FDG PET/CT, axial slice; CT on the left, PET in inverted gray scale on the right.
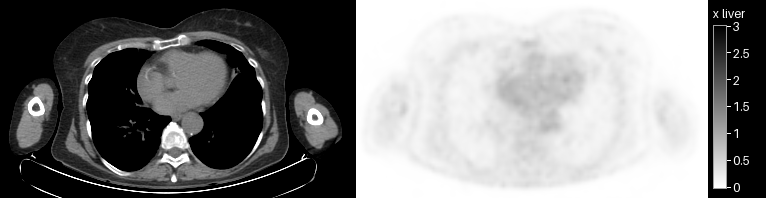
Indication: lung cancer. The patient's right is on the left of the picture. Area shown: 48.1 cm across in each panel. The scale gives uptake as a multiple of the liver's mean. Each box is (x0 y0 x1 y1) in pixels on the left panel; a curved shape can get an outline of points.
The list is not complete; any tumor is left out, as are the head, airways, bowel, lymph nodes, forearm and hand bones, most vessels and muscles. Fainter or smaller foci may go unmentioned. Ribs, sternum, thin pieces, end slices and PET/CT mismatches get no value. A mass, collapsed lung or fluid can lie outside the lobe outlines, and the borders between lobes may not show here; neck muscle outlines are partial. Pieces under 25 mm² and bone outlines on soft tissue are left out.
Chest.
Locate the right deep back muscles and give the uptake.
At (143 165 171 178); mean uptake 0.3 times the liver's.
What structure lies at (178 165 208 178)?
Left deep back muscles, mean uptake 0.3 times the liver's.
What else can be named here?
Right lower lobe: (90 107 169 170); mean uptake 0.2 times the liver's
Right ventricle: (157 50 196 74); mean uptake 0.6 times the liver's
Vertebrae (parts of two levels): (162 126 187 149) and (157 155 188 166) and (172 176 175 181)
Left lower lobe: (189 69 262 168); mean uptake 0.2 times the liver's
Right ribs: (110 46 120 51) and (91 59 99 66) and (85 74 90 84) and (83 94 87 106) and (87 121 91 137) and (103 160 129 175)
Sternum: (155 37 181 48)
Left ribs: (232 44 243 51) and (249 59 256 67) and (257 77 263 87) and (261 101 265 114) and (246 133 262 158)
Right middle lobe: (86 48 148 122); mean uptake 0.2 times the liver's
Aorta: (181 112 202 134); mean uptake 0.7 times the liver's
Left atrium: (156 89 198 113); mean uptake 0.7 times the liver's
Right atrium: (136 67 165 102); mean uptake 0.7 times the liver's
Left humerus: (307 108 322 124); mean uptake 0.2 times the liver's
Left ventricle: (175 59 219 102); mean uptake 0.7 times the liver's
Myocardium: outline 206,52 223,59 227,69 227,79 220,96 213,103 202,106 199,103 207,99 218,86 220,79 218,65 210,58 203,58 189,73 177,75 177,72 197,54
Right upper lobe: outline 128,48 134,48 128,55 123,57 109,58 108,60 102,62 102,59 109,54 127,50
Left upper lobe: outline 203,40 217,41 231,46 240,52 247,64 253,68 238,72 238,67 230,62 228,53 215,50 207,44 198,43
Right humerus: (28 97 43 115); mean uptake 0.3 times the liver's